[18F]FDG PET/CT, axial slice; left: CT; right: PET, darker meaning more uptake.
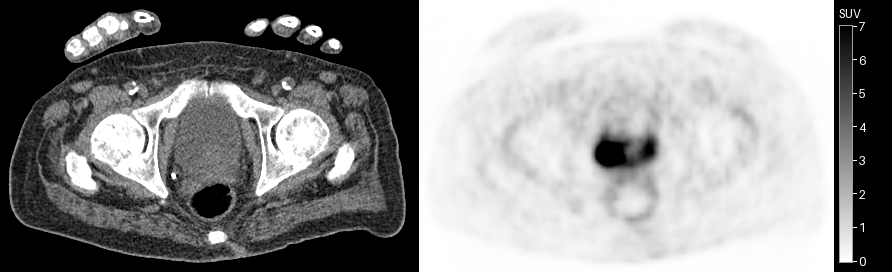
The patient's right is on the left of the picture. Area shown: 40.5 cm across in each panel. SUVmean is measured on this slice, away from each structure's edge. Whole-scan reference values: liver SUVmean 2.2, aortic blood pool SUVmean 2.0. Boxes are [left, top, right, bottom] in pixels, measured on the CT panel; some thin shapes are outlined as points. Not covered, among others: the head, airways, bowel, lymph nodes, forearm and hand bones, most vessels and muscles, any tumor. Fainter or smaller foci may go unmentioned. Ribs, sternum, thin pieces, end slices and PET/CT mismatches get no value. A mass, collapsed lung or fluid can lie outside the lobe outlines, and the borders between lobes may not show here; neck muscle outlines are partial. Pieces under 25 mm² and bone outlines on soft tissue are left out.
Pelvic level.
Structures:
- Urinary bladder: [177, 101, 239, 166]; peak above SUV 7, the top of the scale
- Left femoral artery: [281, 76, 294, 89]
- Right femoral artery: [124, 83, 136, 94]
- Left femoral vein: [272, 84, 282, 94]
- Right femoral vein: [137, 86, 148, 97]
- Left gluteus maximus: outline 365,180 373,180 379,190 380,202 376,208 345,209 260,239 246,232 249,221 261,210 324,198; SUVmean 0.5
- Right gluteus maximus: outline 55,189 66,190 87,203 107,209 160,213 179,223 190,233 191,240 177,242 84,222 55,203 52,195; SUVmean 0.6
- Right gluteus medius: [54, 156, 62, 168]
- Left iliopsoas: [291, 83, 327, 111]; SUVmean 1.0
- Right iliopsoas: [89, 86, 127, 105]; SUVmean 0.9
- Left hip bone: outline 215,83 234,84 258,103 284,110 271,126 271,143 275,149 280,147 305,159 308,165 258,195 255,190 263,162 258,127 250,117 237,114 220,95 211,94 211,86; SUVmean 1.0
- Right hip bone: outline 191,79 205,84 205,89 192,97 179,114 166,118 157,133 157,169 167,190 167,195 160,197 115,171 114,167 148,148 148,129 137,120 135,122 137,118 132,112 159,103 180,84; SUVmean 1.0
- Coccyx or lowest sacrum: [209, 232, 223, 242]
- Left femur: [276, 109, 354, 180]; SUVmean 0.5
- Right femur: [65, 113, 144, 191]; SUVmean 0.6
On PET there is increased uptake at [175, 132, 237, 169], in or next to the urinary bladder (peak above SUV 7, the top of the scale).